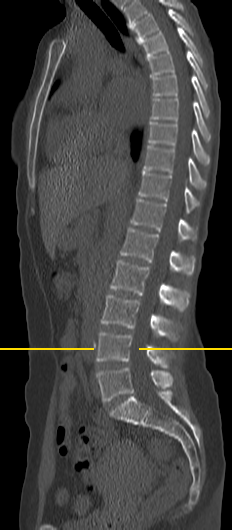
Sagittal CT along the spine; the yellow line, broken over the vertebra, marks the level of the next picture.
Level: L4.
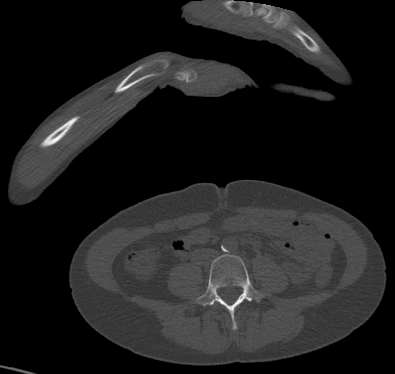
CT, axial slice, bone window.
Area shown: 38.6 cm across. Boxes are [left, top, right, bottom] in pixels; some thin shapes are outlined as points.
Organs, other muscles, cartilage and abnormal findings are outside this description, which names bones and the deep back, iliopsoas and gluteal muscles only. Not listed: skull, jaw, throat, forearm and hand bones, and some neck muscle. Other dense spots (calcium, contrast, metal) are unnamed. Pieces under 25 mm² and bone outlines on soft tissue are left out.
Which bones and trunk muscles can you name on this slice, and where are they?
On this slice:
- L4: outline 225,254 241,258 250,285 265,294 259,300 243,299 233,309 235,328 230,311 218,300 210,305 194,300 208,288 211,263
- Left paraspinal muscles: [240, 304, 299, 348]
- Right paraspinal muscles: [163, 309, 229, 351]
- Left psoas muscle: [251, 257, 285, 291]
- Right psoas muscle: [170, 260, 202, 296]